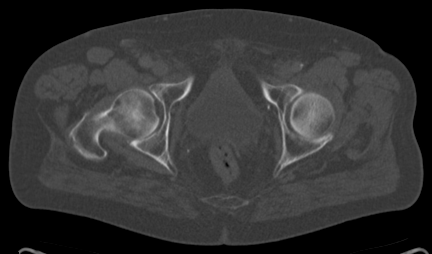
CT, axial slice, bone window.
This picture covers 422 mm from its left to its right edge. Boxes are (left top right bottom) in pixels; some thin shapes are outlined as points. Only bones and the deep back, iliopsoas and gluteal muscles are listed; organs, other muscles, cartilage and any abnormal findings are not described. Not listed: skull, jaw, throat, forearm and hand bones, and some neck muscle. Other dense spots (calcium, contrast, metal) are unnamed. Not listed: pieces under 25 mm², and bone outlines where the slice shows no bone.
Pelvic level.
Left pelvic bone around the acetabulum: outline 260,80 300,87 303,94 292,109 292,119 306,129 326,130 331,134 325,145 284,166 279,173 275,167 283,151 280,120 277,109 264,97. Right pelvic bone around the acetabulum: outline 190,75 194,77 191,89 174,106 169,118 168,154 172,163 169,171 127,141 151,129 158,118 163,119 160,101 156,97 153,100 147,93 150,84 179,83. The coccyx or lowest sacrum is at (213 195 246 208). The left femur is at (289 91 335 137). The right femur is at (69 88 159 159). Left gluteus maximus: (253 154 396 219). Right gluteus maximus at (44 157 196 219). Left gluteus medius at (354 106 386 160). Left gluteus minimus at (338 94 365 143). Left iliopsoas muscle: (297 58 348 88). Right iliopsoas muscle at (103 60 139 83).